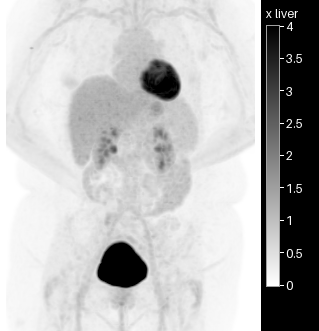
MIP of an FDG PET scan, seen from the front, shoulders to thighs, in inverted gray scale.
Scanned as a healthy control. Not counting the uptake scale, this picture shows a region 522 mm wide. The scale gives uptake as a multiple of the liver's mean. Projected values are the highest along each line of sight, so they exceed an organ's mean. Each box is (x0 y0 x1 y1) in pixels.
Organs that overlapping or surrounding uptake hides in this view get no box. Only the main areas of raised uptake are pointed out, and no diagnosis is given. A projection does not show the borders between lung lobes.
Organs that stand out:
- Heart: (110 49 180 102); peak above 4 times the liver's mean, the top of the scale
- Liver: (67 77 161 174); projected value about 1.1 x the liver's mean
- Spleen: (150 92 197 154); projected value about 0.8 x the liver's mean
- Left kidney: (149 118 176 175); peak uptake 2.4 times the liver's mean
- Right kidney: (89 122 122 176); peak uptake 2.7 times the liver's mean
- Urinary bladder: (95 249 147 289); peak above 4 times the liver's mean, the top of the scale
There is also increased uptake at (101 241 141 258) on this projection (peak above 4 times the liver's mean, the top of the scale).